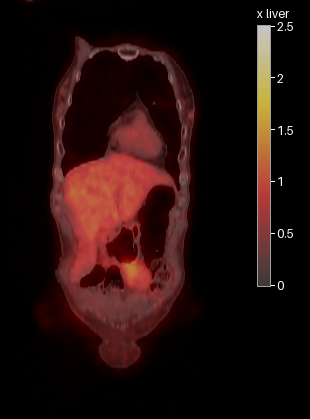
18F-FDG PET/CT, coronal reformat; fused image.
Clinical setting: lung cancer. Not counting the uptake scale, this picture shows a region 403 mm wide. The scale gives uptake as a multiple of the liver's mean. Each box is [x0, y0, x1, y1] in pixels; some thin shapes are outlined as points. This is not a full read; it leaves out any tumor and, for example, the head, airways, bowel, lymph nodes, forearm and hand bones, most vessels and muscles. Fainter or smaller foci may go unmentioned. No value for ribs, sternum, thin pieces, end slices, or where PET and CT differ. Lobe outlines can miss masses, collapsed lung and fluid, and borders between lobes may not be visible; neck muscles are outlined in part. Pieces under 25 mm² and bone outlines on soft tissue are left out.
The plane lies in the front part of the trunk.
Outlined structures:
- Gallbladder: [97, 228, 102, 240]
- Liver: [62, 156, 170, 280]; mean uptake on this slice 1.0 times the whole liver's mean
- Left lower lobe: [174, 175, 178, 183]
- Right lower lobe: [62, 166, 70, 171]
- Right middle lobe: [62, 109, 118, 165]; mean uptake 0.1 times the liver's
- Left upper lobe: [128, 56, 180, 174]; mean uptake 0.1 times the liver's
- Right upper lobe: [70, 53, 134, 112]; mean uptake 0.1 times the liver's
- Stomach: [127, 225, 138, 246]
- Myocardium: [151, 134, 163, 152]
- Right ventricle: [115, 109, 156, 155]; mean uptake 0.6 times the liver's
- Sternum: [118, 47, 137, 58]
- Right ribs: [88, 53, 94, 58] and [76, 72, 80, 80] and [68, 97, 71, 105] and [60, 119, 63, 127] and [57, 144, 63, 152]
- Left ribs: [168, 75, 172, 80] and [177, 103, 180, 108] and [181, 125, 186, 137] and [177, 150, 185, 162] and [185, 175, 187, 180]